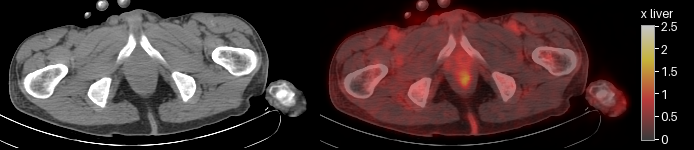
18F-FDG PET/CT, axial view; left: CT; right: fused PET/CT.
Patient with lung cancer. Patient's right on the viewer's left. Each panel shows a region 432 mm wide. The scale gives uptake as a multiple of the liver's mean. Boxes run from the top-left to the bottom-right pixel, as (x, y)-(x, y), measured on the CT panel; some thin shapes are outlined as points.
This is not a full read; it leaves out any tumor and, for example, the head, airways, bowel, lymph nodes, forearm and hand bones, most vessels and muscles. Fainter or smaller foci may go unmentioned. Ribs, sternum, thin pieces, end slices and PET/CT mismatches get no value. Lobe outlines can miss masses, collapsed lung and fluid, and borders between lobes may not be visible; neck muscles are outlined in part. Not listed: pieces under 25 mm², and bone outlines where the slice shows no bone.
Pelvis.
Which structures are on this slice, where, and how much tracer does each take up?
Left gluteus maximus, (160, 79)-(247, 122), mean uptake 0.3 times the liver's. Right gluteus maximus (37, 99)-(136, 124): mean uptake 0.3 times the liver's. Left iliopsoas: (206, 35)-(220, 46). Right iliopsoas, (49, 45)-(67, 61), mean uptake 0.4 times the liver's. Left ischium, (172, 71)-(195, 101), mean uptake 0.6 times the liver's. Left pubic bone at outline (142, 35) (145, 36) (149, 44) (162, 57) (164, 63) (153, 59) (143, 48) (140, 43) (140, 37). Right ischium, (88, 78)-(110, 107), mean uptake 0.7 times the liver's. Right pubic bone at (117, 35)-(135, 60). Left femur (212, 46)-(256, 75): mean uptake 0.4 times the liver's. Right femur, (24, 63)-(67, 98), mean uptake 0.4 times the liver's.